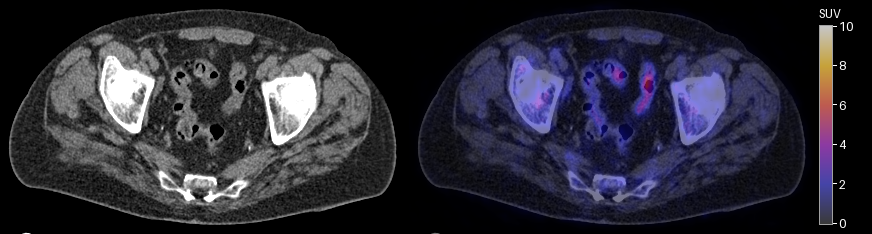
FDG PET/CT, transverse slice; left: CT; right: fused PET/CT.
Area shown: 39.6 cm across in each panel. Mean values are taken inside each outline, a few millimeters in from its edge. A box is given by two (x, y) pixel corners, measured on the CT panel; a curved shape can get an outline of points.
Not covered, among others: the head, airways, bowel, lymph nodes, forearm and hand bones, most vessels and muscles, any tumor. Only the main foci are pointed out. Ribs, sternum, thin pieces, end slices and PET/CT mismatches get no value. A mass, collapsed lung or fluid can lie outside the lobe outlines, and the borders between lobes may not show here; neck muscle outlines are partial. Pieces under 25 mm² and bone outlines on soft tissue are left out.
Pelvic level.
Left external iliac or femoral artery: (266, 55)-(277, 66). The right external iliac or femoral artery is at (141, 48)-(151, 58). The left external iliac or femoral vein is at (257, 62)-(268, 78). Right external iliac or femoral vein at (149, 56)-(159, 70). The left gluteus maximus is at outline (343, 141) (353, 141) (353, 150) (331, 171) (293, 184) (279, 194) (251, 203) (241, 200) (246, 190) (265, 181) (293, 158), SUVmean 0.5. The right gluteus maximus is at outline (61, 130) (74, 131) (114, 148) (142, 165) (156, 179) (159, 192) (152, 197) (146, 195) (95, 167) (61, 157) (56, 150), SUVmean 0.5. Left gluteus medius outline (350, 87) (356, 87) (365, 99) (365, 110) (359, 123) (328, 143) (297, 150) (337, 117): SUVmean 0.7. The right gluteus medius is at (50, 71)-(85, 127), SUVmean 0.7. Left gluteus minimus, outline (334, 76) (342, 85) (336, 107) (309, 134) (300, 137) (323, 101) (327, 79), SUVmean 0.7. The right gluteus minimus is at outline (84, 65) (91, 70) (94, 92) (114, 123) (104, 121) (81, 97) (78, 87), SUVmean 0.8. The left iliopsoas is at (272, 53)-(319, 75), SUVmean 0.8. The right iliopsoas is at (103, 42)-(145, 70), SUVmean 1.0. Left ilium and acetabulum (262, 74)-(316, 145): SUVmean 1.8. Right ilium and acetabulum (99, 57)-(154, 132): SUVmean 1.9. Sacrum, (158, 172)-(246, 202), SUVmean 1.4.